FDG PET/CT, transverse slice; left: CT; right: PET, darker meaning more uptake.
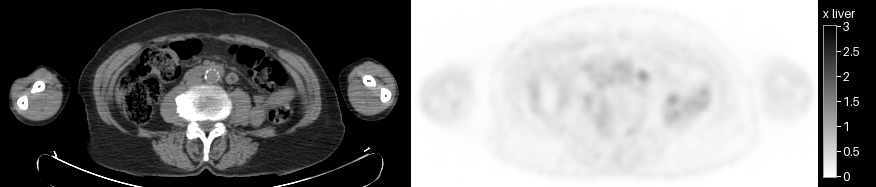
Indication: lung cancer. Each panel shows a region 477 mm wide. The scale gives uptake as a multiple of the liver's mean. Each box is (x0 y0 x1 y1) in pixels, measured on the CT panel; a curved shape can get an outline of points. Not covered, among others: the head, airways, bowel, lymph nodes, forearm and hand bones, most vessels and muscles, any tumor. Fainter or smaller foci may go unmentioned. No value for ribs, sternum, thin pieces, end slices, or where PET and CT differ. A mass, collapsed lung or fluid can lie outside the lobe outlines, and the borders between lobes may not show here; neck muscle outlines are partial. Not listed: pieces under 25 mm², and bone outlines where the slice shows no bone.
The slice passes through the abdomen.
On this slice:
Liver: (117 93 120 100)
Aorta: (204 69 220 83)
IVC: (187 76 200 84)
Left paraspinal muscles: (212 134 253 167); about 0.3 x liver
Right paraspinal muscles: (155 135 200 168); about 0.3 x liver
Left psoas muscle: (232 91 249 124); about 0.2 x liver
Right psoas muscle: (161 91 178 123); about 0.3 x liver
Vertebrae (parts of two levels): (182 104 230 120) and (186 123 196 137) and (217 123 226 133) and outline 194,128 198,128 206,139 212,131 219,130 220,134 214,136 209,142 207,159 204,159 204,142 198,136 190,137